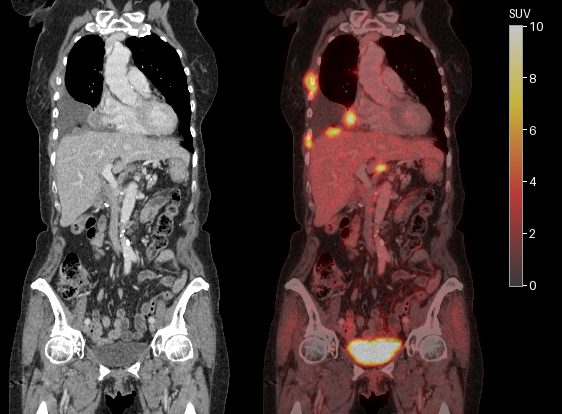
FDG PET/CT, coronal reformat; left: CT; right: fused PET/CT.
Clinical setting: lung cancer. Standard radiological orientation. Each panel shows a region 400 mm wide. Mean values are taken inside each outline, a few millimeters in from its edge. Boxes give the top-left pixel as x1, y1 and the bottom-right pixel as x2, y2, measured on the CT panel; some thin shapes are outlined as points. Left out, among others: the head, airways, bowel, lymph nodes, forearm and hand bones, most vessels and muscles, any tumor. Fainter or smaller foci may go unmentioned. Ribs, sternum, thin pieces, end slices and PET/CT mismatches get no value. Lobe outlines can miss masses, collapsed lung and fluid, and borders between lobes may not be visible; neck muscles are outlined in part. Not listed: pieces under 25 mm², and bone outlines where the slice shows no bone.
The plane lies in the front part of the trunk.
Urinary bladder, x1=92 y1=340 x2=145 y2=365, peak above SUV 10, the top of the scale. Liver x1=55 y1=131 x2=189 y2=226: SUVmean 2.5. The left lower lobe is at x1=182 y1=137 x2=192 y2=151. Left upper lobe x1=126 y1=33 x2=190 y2=137: SUVmean 0.4. Right upper lobe, x1=65 y1=35 x2=103 y2=98, SUVmean 0.5. Pancreas at x1=146 y1=178 x2=154 y2=188. Stomach, x1=168 y1=155 x2=187 y2=181, SUVmean 2.1. The myocardium is at x1=134 y1=95 x2=177 y2=135, SUVmean 1.4. The right atrium is at x1=98 y1=90 x2=125 y2=126, SUVmean 1.7. Left ventricle x1=147 y1=104 x2=172 y2=130 and x1=135 y1=102 x2=139 y2=106: SUVmean 1.6. Right ventricle x1=116 y1=107 x2=150 y2=134: SUVmean 1.8. Aorta x1=105 y1=46 x2=136 y2=103 and x1=120 y1=182 x2=136 y2=226 and x1=120 y1=234 x2=133 y2=255: SUVmean 1.9. Left common iliac artery: x1=130 y1=254 x2=136 y2=261. Left iliac artery: x1=148 y1=317 x2=154 y2=322. Right common iliac artery: x1=124 y1=257 x2=130 y2=273. Right iliac artery at x1=84 y1=318 x2=89 y2=323. Left iliac or femoral vein: x1=149 y1=322 x2=154 y2=331. Right external iliac or femoral vein at x1=82 y1=324 x2=89 y2=332. Inferior vena cava: x1=109 y1=192 x2=118 y2=251. The portal and splenic vein is at x1=100 y1=163 x2=116 y2=186 and x1=145 y1=174 x2=149 y2=179. The main pulmonary artery is at x1=126 y1=67 x2=149 y2=95, SUVmean 1.9. Left gluteus medius x1=196 y1=293 x2=212 y2=347: SUVmean 1.8. The right gluteus medius is at x1=21 y1=300 x2=41 y2=352, SUVmean 1.4. Left gluteus minimus x1=185 y1=296 x2=201 y2=347: SUVmean 1.2. The right gluteus minimus is at x1=39 y1=292 x2=51 y2=336, SUVmean 1.2. The left iliopsoas is at x1=155 y1=293 x2=182 y2=326 and x1=173 y1=367 x2=186 y2=383, SUVmean 1.2. Right iliopsoas x1=59 y1=298 x2=84 y2=329 and x1=49 y1=369 x2=61 y2=385: SUVmean 1.1. Left ilium and acetabulum outline 196,277 201,277 208,286 206,289 202,287 197,291 193,291 186,299 182,314 186,332 171,334 166,339 165,347 164,344 163,349 160,350 158,355 155,355 151,347 155,333 171,323 178,302 188,285: SUVmean 1.1. Left pubic bone: x1=127 y1=363 x2=139 y2=376. The right ilium and acetabulum are at outline 39,277 45,280 55,296 64,314 66,324 81,333 84,347 83,356 79,357 74,348 72,349 64,338 51,336 51,330 55,322 51,301 43,291 30,286, SUVmean 1.0. Right pubic bone at x1=98 y1=365 x2=109 y2=379. Left clavicle: x1=127 y1=12 x2=142 y2=23. Right clavicle x1=96 y1=11 x2=112 y2=26: SUVmean 1.4. Left femur, x1=165 y1=335 x2=192 y2=361 and x1=184 y1=402 x2=195 y2=413, SUVmean 0.7. Right femur x1=45 y1=336 x2=72 y2=364 and x1=36 y1=400 x2=47 y2=413: SUVmean 0.6. Sternum: x1=102 y1=17 x2=134 y2=34. Right ribs at x1=85 y1=22 x2=93 y2=30 and x1=75 y1=37 x2=78 y2=40 and x1=63 y1=57 x2=65 y2=64 and x1=56 y1=77 x2=60 y2=83 and x1=53 y1=92 x2=58 y2=98 and x1=53 y1=108 x2=57 y2=115 and x1=53 y1=129 x2=56 y2=138 and x1=51 y1=152 x2=54 y2=164 and x1=52 y1=181 x2=56 y2=191 and x1=54 y1=202 x2=57 y2=204. Left ribs at x1=141 y1=23 x2=150 y2=36 and x1=160 y1=37 x2=165 y2=40 and x1=176 y1=49 x2=181 y2=57 and x1=184 y1=67 x2=187 y2=73 and x1=187 y1=86 x2=191 y2=91 and x1=190 y1=101 x2=193 y2=110 and x1=190 y1=127 x2=194 y2=136 and x1=193 y1=152 x2=196 y2=165 and x1=192 y1=181 x2=195 y2=189.
There is a focus of increased uptake in the chest, right of the midline, next to the right atrium (peak SUV 9.9 in this picture), at x1=89 y1=108 x2=101 y2=126. Focal uptake in the chest, right of the midline, next to the right upper lobe, at x1=49 y1=71 x2=63 y2=95: peak SUV 8.1 in this picture.
There is increased uptake at x1=70 y1=127 x2=86 y2=136, x1=121 y1=163 x2=132 y2=172 and x1=51 y1=135 x2=58 y2=148 (brightest of these: peak SUV 9.1 in this picture).